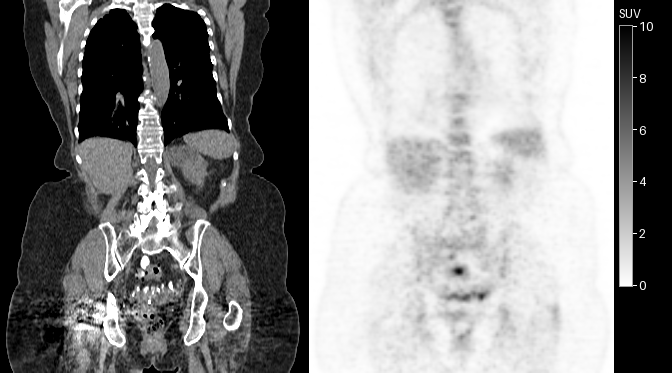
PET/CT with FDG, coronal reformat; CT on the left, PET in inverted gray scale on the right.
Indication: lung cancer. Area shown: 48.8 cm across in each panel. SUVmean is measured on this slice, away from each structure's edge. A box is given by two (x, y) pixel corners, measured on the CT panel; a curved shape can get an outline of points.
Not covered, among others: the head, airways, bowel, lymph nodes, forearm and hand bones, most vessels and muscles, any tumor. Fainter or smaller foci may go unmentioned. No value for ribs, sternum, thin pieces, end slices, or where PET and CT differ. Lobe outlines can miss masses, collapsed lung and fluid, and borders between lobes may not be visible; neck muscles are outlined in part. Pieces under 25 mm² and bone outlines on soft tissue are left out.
The plane lies in the back part of the trunk.
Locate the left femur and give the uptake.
At (223, 300)-(241, 329); mean SUV 1.0.
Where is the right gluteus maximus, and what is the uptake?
At (62, 270)-(87, 318) and (72, 345)-(87, 372); mean SUV 0.7.
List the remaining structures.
Upper lobe of the left lung: (153, 4)-(209, 61); mean SUV 0.5
Right gluteus medius: (73, 227)-(104, 291); mean SUV 0.8
Sacrum: (114, 231)-(187, 267); mean SUV 2.5
Right ribs: (104, 0)-(129, 10) and (92, 19)-(96, 23) and (84, 28)-(89, 36) and (81, 41)-(84, 48) and (79, 52)-(82, 61) and (78, 69)-(81, 76) and (78, 84)-(81, 95) and (76, 105)-(79, 111) and (75, 127)-(77, 136) and (76, 156)-(80, 162)
Lower lobe of the right lung: (78, 54)-(141, 145); mean SUV 0.7
Right pelvic bone: (96, 292)-(124, 346); mean SUV 1.9
Right iliac bone: (99, 221)-(119, 280); mean SUV 2.1
Right paraspinal muscles: (125, 206)-(133, 216)
Liver: (80, 139)-(131, 192); mean SUV 2.7
Spleen: (183, 131)-(234, 158); mean SUV 3.0
Lower lobe of the left lung: (161, 47)-(228, 145); mean SUV 0.6
Left ribs: (153, 4)-(159, 8) and (172, 4)-(187, 8) and (198, 9)-(204, 14) and (204, 17)-(208, 23) and (207, 28)-(211, 35) and (208, 41)-(212, 50) and (210, 56)-(215, 65) and (213, 71)-(217, 80) and (216, 94)-(221, 104) and (227, 118)-(230, 128) and (233, 152)-(236, 158) and (221, 180)-(224, 185)
Right scapula: outline (59, 0) (90, 0) (89, 3) (78, 5) (73, 9) (64, 35) (65, 28) (60, 18) and (57, 43)-(62, 72); mean SUV 1.5
Left iliac bone and ischium: (184, 219)-(208, 344); mean SUV 1.9
Upper lobe of the right lung: (82, 9)-(140, 66); mean SUV 0.6
Left gluteus medius: (202, 227)-(237, 288); mean SUV 0.8
Aorta: (149, 39)-(168, 106); mean SUV 1.8
Left gluteus maximus: (227, 274)-(246, 299) and (230, 351)-(234, 359); mean SUV 0.7
Left kidney: (174, 146)-(206, 185)
Vertebrae (parts of 14 levels): (120, 0)-(146, 5) and (133, 4)-(152, 18) and (137, 19)-(152, 31) and (141, 30)-(152, 42) and (143, 43)-(148, 46) and (139, 97)-(141, 100) and (139, 99)-(155, 113) and (137, 116)-(161, 130) and (138, 133)-(162, 147) and (139, 150)-(162, 162) and (135, 169)-(147, 183) and (156, 169)-(163, 181) and outline (158, 182) (162, 182) (167, 187) (175, 186) (175, 190) (162, 193) (161, 209) (158, 209) (155, 201) (152, 200) (148, 211) (144, 213) (141, 205) (144, 197) (138, 192) (139, 186) (143, 184) (144, 197) (148, 197) (150, 191) (152, 193) (155, 191) (155, 194) (159, 195) (160, 184) and (145, 186)-(147, 194) and outline (164, 199) (168, 207) (171, 208) (171, 211) (168, 209) (166, 210) (161, 222) (159, 218) (152, 215) (147, 222) (141, 224) (141, 217) (139, 216) (147, 216) (151, 210) (156, 210) (160, 214) (162, 213) and (137, 202)-(140, 211) and (176, 202)-(181, 209) and (132, 214)-(146, 230) and (156, 216)-(180, 230); mean SUV 3.2
Further areas of uptake in the abdomen or pelvis: (137, 291)-(177, 301), (142, 266)-(155, 275) and (141, 255)-(143, 258); highest among them: SUV up to 9.8 here.